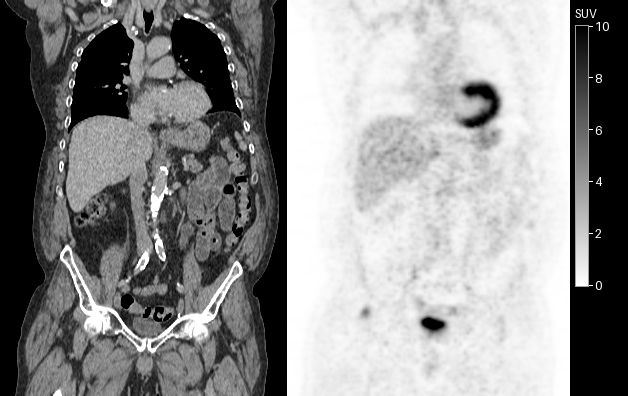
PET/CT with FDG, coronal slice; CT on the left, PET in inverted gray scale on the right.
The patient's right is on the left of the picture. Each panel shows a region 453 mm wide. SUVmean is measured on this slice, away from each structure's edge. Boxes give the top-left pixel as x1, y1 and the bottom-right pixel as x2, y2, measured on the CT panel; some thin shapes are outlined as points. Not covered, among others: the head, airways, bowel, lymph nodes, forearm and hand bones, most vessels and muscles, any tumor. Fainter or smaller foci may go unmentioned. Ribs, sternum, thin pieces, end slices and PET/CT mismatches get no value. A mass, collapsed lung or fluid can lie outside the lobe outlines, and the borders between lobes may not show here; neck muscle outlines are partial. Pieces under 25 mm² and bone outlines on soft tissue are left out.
The plane lies in the middle of the trunk.
[{"structure": "urinary bladder", "location": "x1=132 y1=317 x2=161 y2=337", "uptake": "peak above SUV 10, the top of the scale"}, {"structure": "liver", "location": "x1=65 y1=116 x2=134 y2=211 and x1=140 y1=133 x2=151 y2=160", "uptake": "SUVmean 2.6"}, {"structure": "left lower lobe", "location": "x1=211 y1=86 x2=239 y2=115", "uptake": "SUVmean 0.5, well below the liver"}, {"structure": "right lower lobe", "location": "x1=68 y1=98 x2=126 y2=130", "uptake": "SUVmean 0.5, well below the liver"}, {"structure": "right middle lobe", "location": "x1=73 y1=79 x2=125 y2=102", "uptake": "SUVmean 0.7, well below the liver"}, {"structure": "left upper lobe", "location": "x1=171 y1=19 x2=230 y2=100", "uptake": "SUVmean 0.6, well below the liver"}, {"structure": "right upper lobe", "location": "x1=75 y1=24 x2=132 y2=82", "uptake": "SUVmean 0.5, well below the liver"}, {"structure": "pancreas", "location": "x1=185 y1=158 x2=201 y2=172", "uptake": "SUVmean 2.1, below the liver"}, {"structure": "spleen", "location": "x1=234 y1=133 x2=245 y2=149"}, {"structure": "stomach", "location": "x1=165 y1=122 x2=210 y2=151", "uptake": "SUVmean 3.4, above the liver"}, {"structure": "left thyroid lobe", "location": "x1=154 y1=4 x2=161 y2=25"}, {"structure": "right thyroid lobe", "location": "x1=135 y1=0 x2=142 y2=25"}, {"structure": "myocardium", "location": "outline 181,81 195,81 201,84 211,101 207,112 198,119 187,123 171,121 170,116 189,116 196,113 202,106 202,98 193,87 178,87 174,89 175,84", "uptake": "SUVmean 8.9, well above the liver"}, {"structure": "left atrium", "location": "x1=143 y1=90 x2=172 y2=113", "uptake": "SUVmean 2.9, similar to the liver"}, {"structure": "right atrium", "location": "x1=131 y1=101 x2=154 y2=117", "uptake": "SUVmean 1.7, below the liver"}, {"structure": "left ventricle", "location": "x1=168 y1=88 x2=201 y2=115", "uptake": "SUVmean 4.5, above the liver"}, {"structure": "aorta", "location": "x1=150 y1=167 x2=166 y2=215 and x1=146 y1=38 x2=170 y2=63", "uptake": "SUVmean 2.1, below the liver"}, {"structure": "left common iliac artery", "location": "x1=155 y1=238 x2=164 y2=258", "uptake": "SUVmean 1.6, below the liver"}, {"structure": "left iliac artery", "location": "x1=177 y1=283 x2=183 y2=292"}, {"structure": "right iliac artery", "location": "x1=135 y1=248 x2=149 y2=271 and x1=117 y1=280 x2=127 y2=286", "uptake": "SUVmean 1.8, below the liver"}, {"structure": "left external iliac vein", "location": "x1=177 y1=298 x2=184 y2=312"}, {"structure": "right iliac vein", "location": "x1=113 y1=293 x2=120 y2=307"}, {"structure": "right common iliac vein", "location": "x1=138 y1=246 x2=144 y2=254"}, {"structure": "inferior vena cava", "location": "x1=127 y1=113 x2=151 y2=243", "uptake": "SUVmean 1.9, below the liver"}, {"structure": "portal and splenic vein", "location": "x1=183 y1=163 x2=187 y2=170"}, {"structure": "pulmonary artery", "location": "x1=148 y1=56 x2=173 y2=78", "uptake": "SUVmean 1.9, below the liver"}, {"structure": "left gluteus medius", "location": "x1=234 y1=293 x2=245 y2=318", "uptake": "SUVmean 0.8"}, {"structure": "right gluteus medius", "location": "x1=53 y1=280 x2=61 y2=296"}, {"structure": "left gluteus minimus", "location": "x1=221 y1=283 x2=239 y2=324", "uptake": "SUVmean 0.9"}, {"structure": "right gluteus minimus", "location": "x1=62 y1=267 x2=73 y2=307", "uptake": "SUVmean 0.7"}, {"structure": "left iliopsoas", "location": "x1=184 y1=257 x2=229 y2=311 and x1=204 y1=336 x2=217 y2=367", "uptake": "SUVmean 0.8"}, {"structure": "right iliopsoas", "location": "x1=75 y1=250 x2=121 y2=307 and x1=73 y1=332 x2=85 y2=356", "uptake": "SUVmean 0.9"}, {"structure": "left ilium, acetabulum and pubic bone", "location": "outline 235,261 241,268 241,273 230,283 217,306 217,311 213,318 201,320 198,324 195,324 191,328 191,335 184,335 183,337 173,337 171,335 160,342 154,352 150,352 147,348 148,338 153,338 170,327 178,315 180,317 187,313 198,313 200,315 206,309 210,300 226,281", "uptake": "SUVmean 1.1"}, {"structure": "right ilium, acetabulum and superior pubic ramus", "location": "outline 65,246 68,246 70,250 76,269 92,301 96,306 111,308 131,332 138,338 144,338 144,348 142,350 138,350 136,345 129,341 123,333 113,333 112,331 103,333 102,327 100,327 95,317 82,311 79,305 79,293 72,276 60,258 61,251", "uptake": "SUVmean 1.1"}, {"structure": "right clavicle", "location": "x1=101 y1=0 x2=110 y2=7"}, {"structure": "left femur", "location": "x1=193 y1=325 x2=207 y2=341"}, {"structure": "right femur", "location": "x1=84 y1=317 x2=101 y2=335 and x1=52 y1=388 x2=61 y2=395", "uptake": "SUVmean 0.7"}, {"structure": "right ribs", "location": "x1=103 y1=21 x2=116 y2=29 and x1=88 y1=36 x2=94 y2=40 and x1=77 y1=49 x2=81 y2=55 and x1=72 y1=62 x2=76 y2=70 and x1=69 y1=81 x2=74 y2=87 and x1=66 y1=98 x2=71 y2=106 and x1=65 y1=116 x2=69 y2=127 and x1=60 y1=139 x2=64 y2=149 and x1=59 y1=161 x2=62 y2=172 and x1=56 y1=186 x2=61 y2=194"}, {"structure": "left ribs", "location": "x1=184 y1=15 x2=197 y2=20 and x1=206 y1=23 x2=213 y2=27 and x1=218 y1=34 x2=223 y2=40 and x1=223 y1=47 x2=229 y2=53 and x1=228 y1=64 x2=233 y2=72 and x1=232 y1=81 x2=236 y2=89 and x1=235 y1=98 x2=242 y2=108 and x1=244 y1=122 x2=248 y2=130 and x1=249 y1=145 x2=253 y2=151 and x1=251 y1=173 x2=256 y2=181"}]
There is also increased uptake at x1=76 y1=310 x2=81 y2=314 (peak SUV 5.3 in this picture).